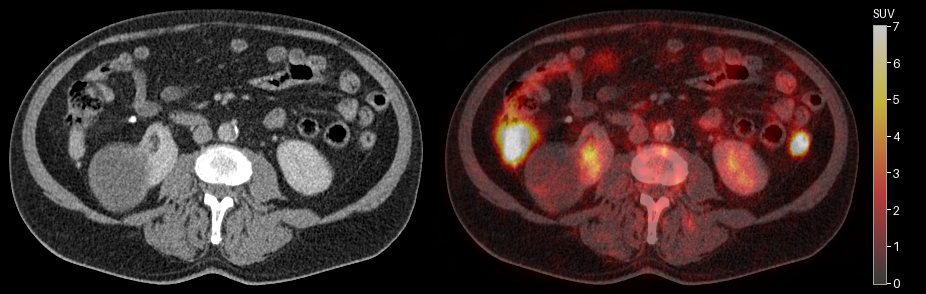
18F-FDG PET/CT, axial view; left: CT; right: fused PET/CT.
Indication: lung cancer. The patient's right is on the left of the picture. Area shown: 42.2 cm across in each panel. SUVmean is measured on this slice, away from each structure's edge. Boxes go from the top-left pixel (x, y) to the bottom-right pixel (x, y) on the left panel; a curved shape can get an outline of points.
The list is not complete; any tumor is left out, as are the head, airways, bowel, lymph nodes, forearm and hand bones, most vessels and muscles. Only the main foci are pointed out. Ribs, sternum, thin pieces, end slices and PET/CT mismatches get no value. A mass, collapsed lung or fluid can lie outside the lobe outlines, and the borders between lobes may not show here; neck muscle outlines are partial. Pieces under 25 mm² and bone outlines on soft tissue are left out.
Abdominal level.
Structures:
Left kidney: (277, 140) to (330, 194); SUVmean about 2.4
Right kidney: (90, 123) to (176, 191); SUVmean about 1.8
Liver: (68, 131) to (84, 157)
Aorta: (217, 123) to (238, 141); SUVmean about 2.2
Inferior vena cava: (193, 125) to (212, 142); SUVmean about 1.6
Left deep back muscles: (225, 209) to (286, 262); SUVmean about 1.0
Right deep back muscles: (147, 206) to (207, 256); SUVmean about 0.9
Left psoas: (251, 155) to (278, 201); SUVmean about 0.8
Right psoas: (160, 154) to (193, 196); SUVmean about 1.0
Vertebra: (194, 148) to (250, 185) and outline (207, 194) (215, 198) (217, 203) (224, 198) (232, 200) (232, 205) (224, 209) (219, 222) (218, 242) (211, 241) (213, 212) (211, 206) (205, 204)
On PET there is increased uptake at (147, 146) to (159, 164), in or next to the right kidney (peak SUV 5.5 in this picture).
There is increased uptake outside the named organs at (354, 132) to (372, 155) (peak over SUV 7, where the scale ends). Uptake is also increased at (60, 116) to (101, 163) (peak over SUV 7, where the scale ends).